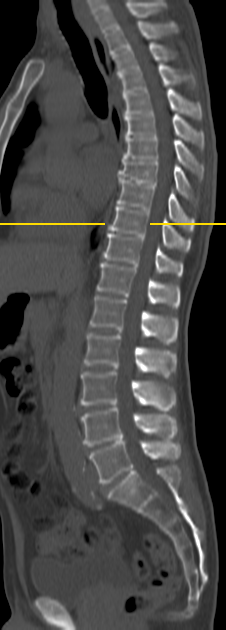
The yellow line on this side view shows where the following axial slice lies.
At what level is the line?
The line crosses the T10 vertebral body.
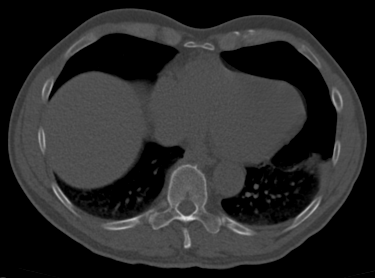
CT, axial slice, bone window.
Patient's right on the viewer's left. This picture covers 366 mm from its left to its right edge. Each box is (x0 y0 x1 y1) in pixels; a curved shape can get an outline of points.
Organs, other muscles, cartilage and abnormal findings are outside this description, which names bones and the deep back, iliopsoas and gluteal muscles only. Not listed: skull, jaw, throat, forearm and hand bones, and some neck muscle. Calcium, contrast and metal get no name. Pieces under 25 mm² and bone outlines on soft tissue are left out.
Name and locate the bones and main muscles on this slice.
Labeled structures:
- Part of T9: (183 227 189 248)
- T10 vertebra: (150 164 219 232)
- Left 6th rib: (300 46 320 68)
- Left 7th rib: (332 89 342 112)
- Left 8th rib: (332 141 339 165)
- Left 9th rib: (281 198 320 232)
- Left 10th rib: (217 216 253 234)
- Right 6th rib: (64 38 92 57)
- Right 7th rib: (41 79 52 100)
- Right 8th rib: (38 129 45 154)
- Right 9th rib: (52 184 80 217)
- Right 10th rib: outline 153,209 157,212 149,220 141,217 140,223 134,226 120,229 110,229 104,226 107,223 116,223 144,215
- Left deep back muscles: (192 226 249 254)
- Right deep back muscles: (120 226 180 249)